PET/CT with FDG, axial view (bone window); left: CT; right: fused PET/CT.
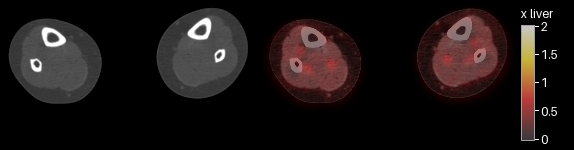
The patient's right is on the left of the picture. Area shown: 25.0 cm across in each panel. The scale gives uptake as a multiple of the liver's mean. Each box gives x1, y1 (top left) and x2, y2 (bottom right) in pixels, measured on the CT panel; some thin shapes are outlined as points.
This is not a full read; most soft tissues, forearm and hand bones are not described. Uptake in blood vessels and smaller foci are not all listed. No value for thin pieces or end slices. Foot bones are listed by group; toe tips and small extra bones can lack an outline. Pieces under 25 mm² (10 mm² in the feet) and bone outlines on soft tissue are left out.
Lower legs.
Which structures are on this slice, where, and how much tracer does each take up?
Outlined structures:
Left fibula: x1=214 y1=48 x2=225 y2=62
Right fibula: x1=30 y1=58 x2=42 y2=72
Left tibia: x1=187 y1=17 x2=211 y2=40; about 0.1 x liver
Right tibia: x1=41 y1=26 x2=65 y2=47; about 0.1 x liver